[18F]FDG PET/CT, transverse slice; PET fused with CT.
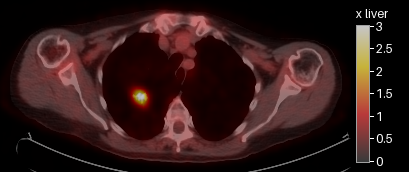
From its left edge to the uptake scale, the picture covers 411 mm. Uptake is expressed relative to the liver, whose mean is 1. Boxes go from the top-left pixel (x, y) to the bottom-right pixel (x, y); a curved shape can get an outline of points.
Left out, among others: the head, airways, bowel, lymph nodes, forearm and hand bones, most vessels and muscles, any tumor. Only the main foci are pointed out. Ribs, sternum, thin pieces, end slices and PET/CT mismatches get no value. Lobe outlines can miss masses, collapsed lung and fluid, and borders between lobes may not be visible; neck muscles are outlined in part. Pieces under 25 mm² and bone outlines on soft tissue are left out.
Chest.
| Structure | Location | Uptake |
|---|---|---|
| left lower lobe | (187, 107) to (239, 139) | mean uptake 0.2 times the liver's |
| left upper lobe | (181, 37) to (253, 120) | mean uptake 0.2 times the liver's |
| right upper lobe | (103, 34) to (179, 138) | mean uptake 0.2 times the liver's |
| left deep back muscles | (182, 139) to (200, 150) | - |
| right deep back muscles | (157, 138) to (174, 150) | - |
| left clavicle | (196, 21) to (210, 34) | - |
| right clavicle | (156, 21) to (168, 32) | - |
| left humerus | (289, 48) to (322, 85) | mean uptake 0.3 times the liver's |
| right humerus | (37, 35) to (69, 68) | mean uptake 0.4 times the liver's |
| left scapula | outline (285, 75) (299, 85) (300, 90) (286, 97) (278, 105) (265, 127) (258, 128) (243, 140) (242, 137) (247, 132) (266, 121) (274, 110) | mean uptake 0.4 times the liver's |
| right scapula | outline (69, 63) (73, 65) (83, 101) (104, 120) (106, 128) (84, 106) (75, 87) (65, 84) (61, 79) (59, 71) | - |
| sternum | (162, 14) to (181, 26) and (189, 16) to (202, 26) | - |
| vertebrae (parts of two levels) | (168, 98) to (187, 116) and outline (175, 116) (186, 118) (187, 127) (193, 135) (184, 138) (178, 145) (171, 137) (159, 137) (168, 130) (169, 118) | - |
| right ribs | (141, 27) to (146, 31) and (113, 30) to (127, 50) and (98, 70) to (101, 83) and (100, 97) to (106, 109) and (162, 119) to (167, 130) and (111, 123) to (124, 136) | - |
| left ribs | (215, 32) to (226, 43) and (243, 58) to (253, 70) and (255, 83) to (259, 92) and (249, 100) to (256, 110) and (188, 117) to (194, 128) and (234, 123) to (245, 134) | - |
A focus of increased uptake lies in the right lung field, in or next to the right upper lobe, at (133, 89) to (147, 105); peak above 3 times the liver's mean, the top of the scale.